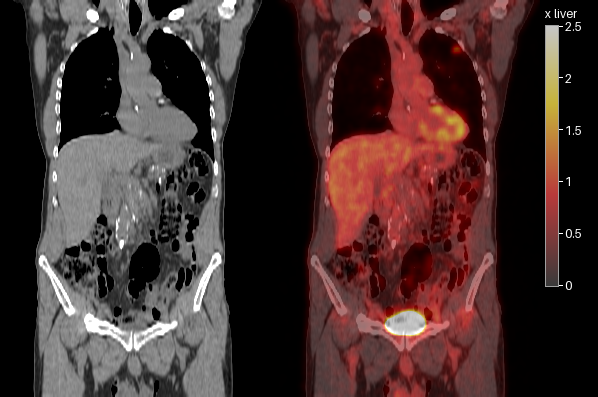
18F-FDG PET/CT, coronal reformat; left: CT; right: fused PET/CT.
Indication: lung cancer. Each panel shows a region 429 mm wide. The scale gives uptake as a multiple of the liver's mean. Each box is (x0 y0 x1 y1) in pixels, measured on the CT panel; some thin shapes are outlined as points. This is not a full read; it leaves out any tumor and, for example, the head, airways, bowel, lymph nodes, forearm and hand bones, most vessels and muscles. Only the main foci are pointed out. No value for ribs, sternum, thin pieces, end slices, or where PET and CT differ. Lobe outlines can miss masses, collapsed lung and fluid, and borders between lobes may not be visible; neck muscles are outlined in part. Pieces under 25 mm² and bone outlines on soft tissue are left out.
The plane lies in the middle of the trunk.
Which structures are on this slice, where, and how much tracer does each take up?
Urinary bladder (121 322 146 330): peak above 2.5 times the liver's mean, the top of the scale. Liver, (57 131 162 246), mean uptake on this slice 1.0 times the whole liver's mean. Right lower lobe: outline 62,128 63,131 102,131 102,133 79,133 78,137 70,137 66,143 62,143 61,146 59,146 61,143. The right middle lobe is at (60 97 118 130), mean uptake 0.2 times the liver's. Left upper lobe (147 31 213 158): mean uptake 0.2 times the liver's. Right upper lobe, (61 28 120 108), mean uptake 0.2 times the liver's. The pancreas is at (113 178 137 196) and (148 169 164 177). The stomach is at (153 144 185 168), mean uptake 0.8 times the liver's. Left thyroid lobe at (141 6 149 24). Right thyroid lobe: (117 6 129 27). The myocardium is at outline 160,106 177,106 178,109 183,109 183,112 195,122 197,128 197,133 193,140 190,140 189,143 167,143 166,140 156,140 153,137 149,130 149,122 154,125 160,134 164,134 165,138 171,138 172,141 184,141 185,138 189,138 190,134 193,133 192,125 183,115 179,115 178,112 160,112. The right atrium is at (116 100 146 137), mean uptake 0.8 times the liver's. Left ventricle (149 109 192 140): mean uptake 1.1 times the liver's. Right ventricle: (145 128 152 137). The aorta is at (127 53 154 115) and (116 206 130 240), mean uptake 0.8 times the liver's. The left external iliac or femoral artery is at (164 309 167 315). The right external iliac or femoral artery is at (94 309 99 312). Right common iliac artery at (119 244 122 249). Left external iliac or femoral vein: (163 313 167 321). The right external iliac or femoral vein is at (97 313 102 318). The portal and splenic vein is at (113 175 132 183) and (101 172 110 177). The pulmonary artery is at (143 75 161 96), mean uptake 0.9 times the liver's. Left gluteus medius: (212 281 220 308). Right gluteus medius at (41 291 44 302). The left gluteus minimus is at (205 275 216 312), mean uptake 0.3 times the liver's. Right gluteus minimus at (45 275 56 312). Left iliopsoas (171 275 203 346): mean uptake 0.5 times the liver's. The right iliopsoas is at (62 281 91 315) and (62 334 78 349), mean uptake 0.3 times the liver's. The left pubic bone is at outline 157,322 162,322 163,325 171,325 172,322 175,322 175,324 174,327 169,327 163,333 156,333 155,337 149,337 145,343 141,344 139,349 134,349 135,331 150,331, mean uptake 0.9 times the liver's. Left ilium, outline 214,253 219,253 220,262 212,269 205,284 199,308 194,312 194,300 199,284 209,268, mean uptake 0.4 times the liver's. Right acetabulum and pubic bone, outline 86,316 93,316 99,322 109,322 110,325 113,325 114,328 119,328 120,331 129,331 132,334 131,349 125,349 121,341 111,337 110,333 87,330 84,321, mean uptake 0.7 times the liver's. Right ilium, outline 40,256 45,256 52,274 55,275 68,297 74,309 71,315 65,312 54,290 51,278 40,265, mean uptake 0.4 times the liver's. The left clavicle is at (170 9 182 21). Right clavicle at (87 9 97 21). Left humerus at (218 0 236 18). Right ribs: (88 28 96 37) and (71 44 76 49) and (61 63 63 71) and (57 78 61 87) and (56 91 60 99) and (56 106 59 115) and (56 122 60 133) and (53 147 57 155) and (53 172 55 180) and (53 197 56 202). Left ribs at (164 28 173 33) and (187 41 191 49) and (201 63 204 71) and (206 78 211 83) and (209 91 213 99) and (210 109 214 118) and (212 128 215 143) and (214 163 217 174).
Increased uptake in or close to the urinary bladder lies at (113 313 153 333); peak above 2.5 times the liver's mean, the top of the scale.